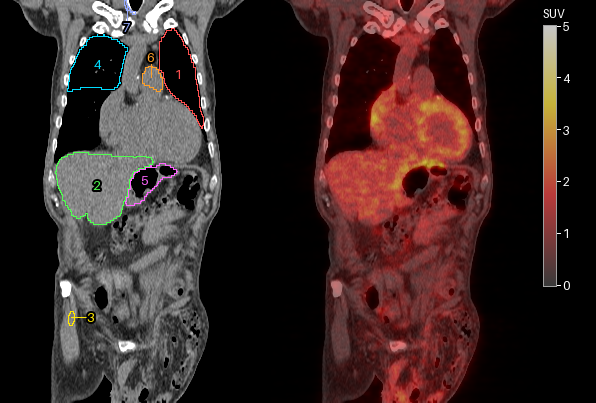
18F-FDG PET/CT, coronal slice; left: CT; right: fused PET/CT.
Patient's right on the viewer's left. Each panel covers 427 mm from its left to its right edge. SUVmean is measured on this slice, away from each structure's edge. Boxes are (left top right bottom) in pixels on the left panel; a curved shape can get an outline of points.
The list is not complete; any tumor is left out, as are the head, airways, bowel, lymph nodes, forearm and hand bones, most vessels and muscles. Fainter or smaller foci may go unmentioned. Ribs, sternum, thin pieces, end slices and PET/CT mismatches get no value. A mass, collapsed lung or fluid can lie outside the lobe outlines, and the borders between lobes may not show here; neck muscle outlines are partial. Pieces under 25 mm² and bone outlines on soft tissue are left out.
The plane lies in the front part of the trunk.
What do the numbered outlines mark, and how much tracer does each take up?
1: upper lobe of the left lung, mean SUV 0.4
2: liver, mean SUV 1.9
3: right iliopsoas muscle
4: upper lobe of the right lung, mean SUV 0.5
5: stomach with its contents, mean SUV 0.8
6: pulmonary artery, mean SUV 1.1
7: right lobe of the thyroid
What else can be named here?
Lower lobe of the right lung: (55 157 58 160)
Middle lobe of the right lung: (55 88 109 156); mean SUV 0.5
Left lobe of the thyroid: (140 0 147 10)
Heart muscle: outline 159,99 179,101 191,112 198,127 200,141 196,155 190,160 185,160 184,162 171,160 161,155 152,145 149,138 147,118 153,103; mean SUV 2.3
Right atrium: (98 88 124 143); mean SUV 2.2
Left ventricle: (159 107 193 156); mean SUV 1.8
Right ventricle: (112 84 162 156); mean SUV 1.6
Aorta: (121 43 144 93); mean SUV 1.3
Right pubic bone near the pubic tubercle: (119 341 132 350)
Right iliac bone: (60 281 69 295)
Left clavicle: (145 0 172 27); mean SUV 1.0
Right clavicle: (92 2 122 27); mean SUV 1.2
Sternum: (115 19 133 35) and (143 21 150 31)
Right ribs: (93 22 107 33) and (79 37 85 46) and (69 56 74 63) and (64 75 67 85) and (62 96 66 106) and (56 116 61 126) and (53 139 56 153) and (49 171 52 177)
Left ribs: (163 19 176 29) and (182 34 187 44) and (192 54 196 63) and (197 73 201 83) and (201 97 205 108) and (204 120 209 130) and (208 142 212 156) and (211 174 216 181)